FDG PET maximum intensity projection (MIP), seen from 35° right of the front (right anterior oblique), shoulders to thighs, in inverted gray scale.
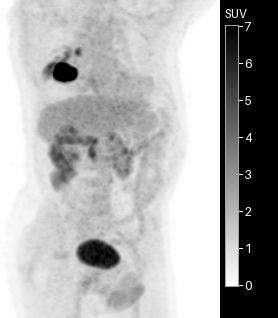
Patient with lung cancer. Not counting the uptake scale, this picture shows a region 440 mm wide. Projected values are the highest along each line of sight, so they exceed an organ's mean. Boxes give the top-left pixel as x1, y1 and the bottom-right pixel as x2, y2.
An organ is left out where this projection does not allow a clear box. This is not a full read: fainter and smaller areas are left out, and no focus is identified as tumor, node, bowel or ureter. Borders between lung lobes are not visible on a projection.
The liver is at x1=35 y1=94 x2=154 y2=159, projected value about SUV 2.6. The right kidney is at x1=47 y1=116 x2=86 y2=177, peak SUV 4.9 in this picture. The left kidney is at x1=99 y1=122 x2=135 y2=183, peak SUV 4.7 in this picture. The urinary bladder is at x1=74 y1=238 x2=121 y2=270, peak above SUV 7, the top of the scale.
Focal uptake in the right lung field, in or next to the right middle lobe, at x1=52 y1=61 x2=79 y2=84: peak above SUV 7, the top of the scale. Focal uptake in the chest, right of the midline, at x1=73 y1=47 x2=82 y2=57: peak SUV 5.5 in this picture. There is a focus of increased uptake in the chest, right of the midline (peak SUV 5.5 in this picture), at x1=42 y1=61 x2=56 y2=77.
There is also increased uptake at x1=50 y1=145 x2=72 y2=182 and x1=85 y1=136 x2=98 y2=159 on this projection (highest among them: peak SUV 5.7 in this picture).